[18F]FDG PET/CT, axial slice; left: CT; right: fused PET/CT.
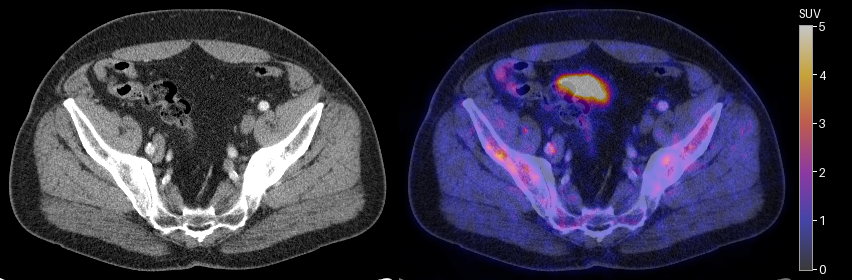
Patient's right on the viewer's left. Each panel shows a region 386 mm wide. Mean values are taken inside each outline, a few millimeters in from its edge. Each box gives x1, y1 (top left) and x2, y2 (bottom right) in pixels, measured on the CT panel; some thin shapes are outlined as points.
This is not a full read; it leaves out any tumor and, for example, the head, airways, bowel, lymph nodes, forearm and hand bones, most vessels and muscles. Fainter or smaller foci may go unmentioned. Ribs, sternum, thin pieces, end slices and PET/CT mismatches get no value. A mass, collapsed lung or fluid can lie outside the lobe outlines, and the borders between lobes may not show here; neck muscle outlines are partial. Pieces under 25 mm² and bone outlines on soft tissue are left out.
Pelvis.
| Structure | Location | Uptake |
|---|---|---|
| left iliac artery | x1=258 y1=101 x2=268 y2=110 | - |
| right iliac artery | x1=145 y1=143 x2=154 y2=153 | - |
| left iliac vein | x1=241 y1=114 x2=254 y2=133 | - |
| right iliac vein | x1=154 y1=135 x2=164 y2=151 | - |
| right deep back muscles | x1=177 y1=234 x2=190 y2=240 | - |
| left gluteus maximus | x1=243 y1=194 x2=361 y2=247 | SUVmean 0.6 |
| right gluteus maximus | x1=41 y1=197 x2=156 y2=253 | SUVmean 0.7 |
| left gluteus medius | x1=272 y1=112 x2=357 y2=203 | SUVmean 0.9 |
| right gluteus medius | x1=37 y1=118 x2=124 y2=207 | SUVmean 0.8 |
| left gluteus minimus | outline 329,107 336,107 341,117 327,142 314,159 289,173 288,167 308,150 320,118 | SUVmean 0.9 |
| right gluteus minimus | outline 58,111 67,114 77,139 108,172 108,179 92,173 69,148 57,130 55,114 | SUVmean 0.8 |
| left iliopsoas | x1=254 y1=89 x2=317 y2=145 | SUVmean 0.8 |
| right iliopsoas | x1=80 y1=98 x2=140 y2=153 | SUVmean 1.0 |
| left ilium | outline 318,103 322,103 321,116 304,153 265,189 255,207 249,203 251,197 246,194 252,157 263,147 287,137 306,112 | SUVmean 1.6 |
| right ilium | outline 68,98 74,101 109,146 140,160 140,170 150,191 148,214 141,216 138,213 111,172 84,148 74,120 63,103 | SUVmean 1.7 |
| sacrum | outline 249,163 250,174 245,184 247,217 240,227 231,230 221,225 198,240 180,228 163,233 149,219 152,194 143,164 150,164 162,207 169,214 180,217 185,208 204,211 211,206 215,215 230,211 243,194 | SUVmean 1.2 |
There is increased uptake at x1=160 y1=75 x2=206 y2=100 (peak above SUV 5, the top of the scale).